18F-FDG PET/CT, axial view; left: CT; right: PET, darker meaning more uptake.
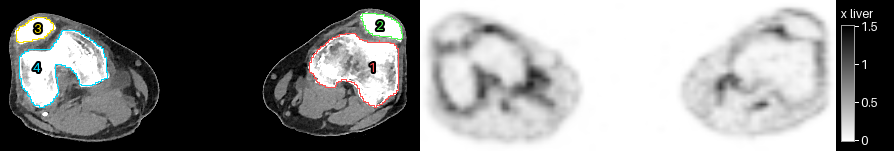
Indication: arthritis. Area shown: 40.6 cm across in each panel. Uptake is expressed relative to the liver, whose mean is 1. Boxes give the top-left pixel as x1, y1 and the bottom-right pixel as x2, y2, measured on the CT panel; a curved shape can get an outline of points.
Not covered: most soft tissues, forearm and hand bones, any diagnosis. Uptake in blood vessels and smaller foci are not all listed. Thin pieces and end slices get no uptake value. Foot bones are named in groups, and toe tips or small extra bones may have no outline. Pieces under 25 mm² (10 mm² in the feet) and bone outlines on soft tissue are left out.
Knee region.
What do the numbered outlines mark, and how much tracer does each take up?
1: left femur, mean uptake 0.1 times the liver's
2: left patella, mean uptake 0.1 times the liver's
3: right patella, mean uptake 0.2 times the liver's
4: right femur, mean uptake 0.1 times the liver's away from the focus
There is a focus of increased uptake in the right knee region, next to the right femur (peak uptake 1.3 times the liver's mean), at x1=93 y1=66 x2=129 y2=99. There is a focus of increased uptake at the edge of the right femur (peak uptake 1.2 times the liver's mean), at x1=59 y1=25 x2=83 y2=34. There is a focus of increased uptake in the right knee region, next to the right femur (peak uptake 1.2 times the liver's mean), at x1=57 y1=70 x2=79 y2=98. A focus of increased uptake lies in the left knee region, next to the left femur, at x1=297 y1=75 x2=317 y2=90; peak uptake 1.1 times the liver's mean. Focal uptake in the right knee region, next to the right femur, at x1=27 y1=103 x2=35 y2=110: peak uptake 1.0 times the liver's mean. There is a focus of increased uptake in the right knee region, next to the right femur (peak uptake 0.9 times the liver's mean), at x1=21 y1=91 x2=26 y2=98. Blood vessels and other physiologic uptake can look like this, as can disease.